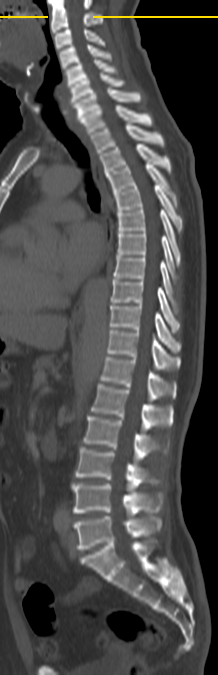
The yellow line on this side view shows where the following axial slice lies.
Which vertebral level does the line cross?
The line runs through the body of C2.
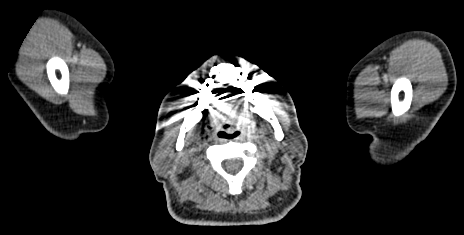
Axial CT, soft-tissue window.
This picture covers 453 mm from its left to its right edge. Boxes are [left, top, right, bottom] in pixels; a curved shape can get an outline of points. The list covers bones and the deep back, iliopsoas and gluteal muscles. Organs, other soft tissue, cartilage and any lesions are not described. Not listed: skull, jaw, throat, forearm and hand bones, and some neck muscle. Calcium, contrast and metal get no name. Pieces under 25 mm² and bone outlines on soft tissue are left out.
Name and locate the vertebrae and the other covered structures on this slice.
Labeled structures:
- C2 vertebra: [208, 143, 254, 192]
- Left humerus: [391, 77, 411, 116]
- Right humerus: [47, 56, 68, 94]